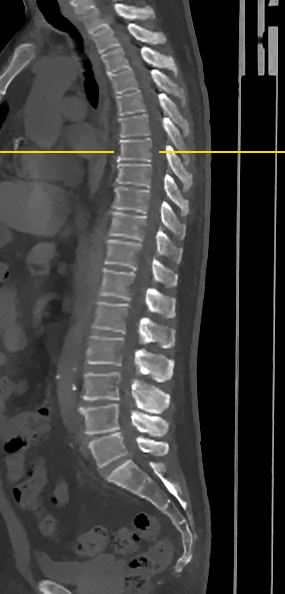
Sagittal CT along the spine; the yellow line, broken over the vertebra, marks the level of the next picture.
The line crosses the T7 vertebral body.
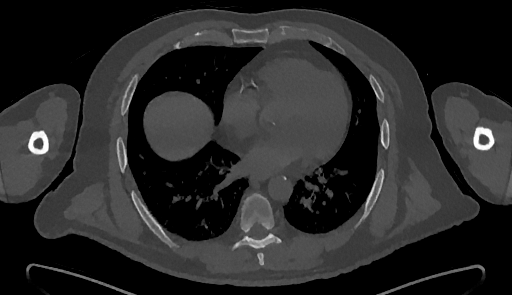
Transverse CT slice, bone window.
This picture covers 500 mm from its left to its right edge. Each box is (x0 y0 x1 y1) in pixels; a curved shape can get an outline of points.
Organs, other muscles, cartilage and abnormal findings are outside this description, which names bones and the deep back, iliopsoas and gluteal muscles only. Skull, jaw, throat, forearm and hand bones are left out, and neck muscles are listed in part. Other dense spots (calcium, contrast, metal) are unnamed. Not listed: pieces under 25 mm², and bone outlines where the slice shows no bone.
Labeled structures:
- Part of T6: (257 251 263 264)
- T7 vertebra: (228 193 283 252)
- Left 4th rib: (326 37 345 55)
- Left 5th rib: (369 76 384 103)
- Left 6th rib: (381 121 388 149)
- Left 7th rib: outline 380,171 384,176 376,200 364,221 352,230 363,215 366,199
- Right 5th rib: (121 76 136 116)
- Right 6th rib: (117 139 126 173)
- Right 7th rib: outline 132,193 136,194 151,217 162,227 163,232 179,247 171,247 164,243 147,226 132,200
- Sternum: (231 28 269 42)
- Left humerus: (473 126 495 151)
- Right humerus: (27 130 48 155)
- Left deep back muscles: (266 244 313 267)
- Right deep back muscles: (208 248 256 269)